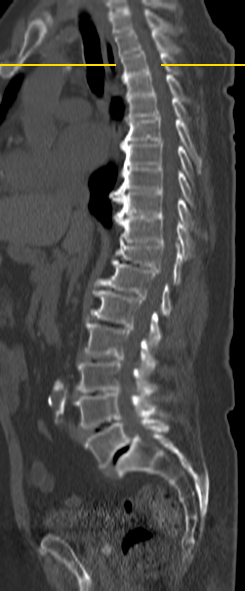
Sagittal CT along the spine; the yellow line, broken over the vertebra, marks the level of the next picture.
The slice is at T3.
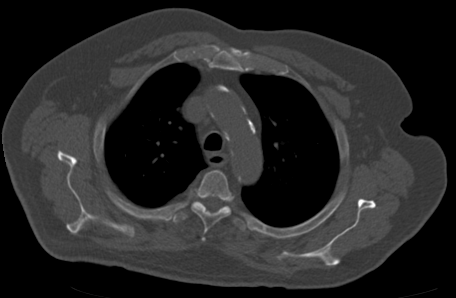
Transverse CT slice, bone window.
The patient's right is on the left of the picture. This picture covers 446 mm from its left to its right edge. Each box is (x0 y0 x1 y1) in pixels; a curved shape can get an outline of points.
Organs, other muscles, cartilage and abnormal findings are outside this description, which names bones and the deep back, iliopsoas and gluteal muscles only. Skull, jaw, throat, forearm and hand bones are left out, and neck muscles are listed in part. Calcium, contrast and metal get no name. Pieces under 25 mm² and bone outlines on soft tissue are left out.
On this slice:
T3: (197 170 230 200) and outline 192,205 203,207 209,213 216,213 220,208 230,210 230,213 215,221 204,232 203,221 191,209
Part of T4: (174 213 187 220) and (234 219 243 229) and (194 202 202 206)
Left rib 2: (295 74 311 90)
Left rib 3: (335 120 348 161)
Left rib 4: outline 341,193 344,196 333,212 307,232 274,236 247,224 245,216 272,228 296,227 320,213
Right rib 2: outline 175,51 179,61 158,67 149,73 134,92 126,98 127,94 131,92 138,80 147,71
Right rib 3: (94 124 105 161)
Right rib 4: outline 109,191 138,210 164,209 177,204 183,206 176,209 168,219 143,218 118,206 107,193
Sternum: (209 48 248 71)
Left scapula: outline 360,198 372,200 375,206 362,210 356,224 333,242 331,253 339,260 338,263 329,265 318,256 280,256 283,251 300,254 315,250 351,226 356,219
Right scapula: outline 59,151 77,160 70,184 84,208 93,215 107,215 106,218 112,218 117,224 132,226 134,235 108,226 100,219 86,220 76,232 67,228 67,224 78,218 80,205 68,185 69,166 58,158
Left paraspinal muscles: (212 221 247 247)
Right paraspinal muscles: (167 216 202 241)